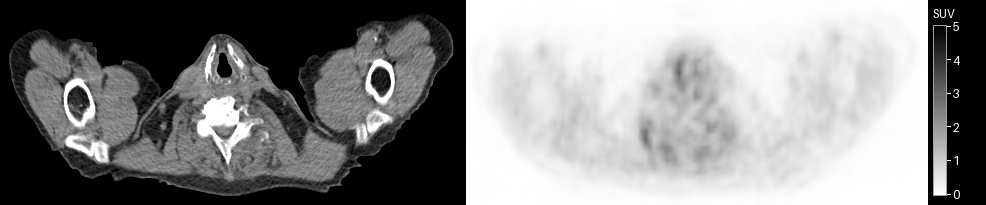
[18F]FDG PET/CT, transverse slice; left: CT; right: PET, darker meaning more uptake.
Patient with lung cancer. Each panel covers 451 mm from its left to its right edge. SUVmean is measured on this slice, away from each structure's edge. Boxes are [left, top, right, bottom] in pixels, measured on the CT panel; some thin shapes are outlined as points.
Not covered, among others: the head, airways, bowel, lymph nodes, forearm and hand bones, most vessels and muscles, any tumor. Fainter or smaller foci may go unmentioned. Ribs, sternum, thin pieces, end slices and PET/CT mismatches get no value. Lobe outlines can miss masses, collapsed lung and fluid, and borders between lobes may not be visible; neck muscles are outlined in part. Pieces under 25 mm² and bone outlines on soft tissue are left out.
Lower neck.
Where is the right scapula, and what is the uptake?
At [64, 133, 93, 155]; mean SUV 0.7.
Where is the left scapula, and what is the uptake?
At [367, 109, 392, 132]; mean SUV 0.6.
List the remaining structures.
Right lobe of the thyroid: [198, 77, 203, 86]
Right paraspinal muscles (part): [182, 139, 217, 169]; mean SUV 1.7
Right clavicle: [93, 142, 109, 161]
Left clavicle: [353, 125, 367, 142]
Left paraspinal muscles (part): [233, 140, 264, 172]; mean SUV 1.4
Right humerus: [64, 79, 95, 133]; mean SUV 0.4
Vertebrae (parts of three levels): [210, 98, 227, 104] and [200, 98, 247, 124] and outline 249,119 262,121 249,127 247,135 230,147 229,163 226,163 213,136 197,130 197,124 205,122 220,139 229,139 237,125; mean SUV 1.2
Left humerus: [365, 59, 394, 109]; mean SUV 0.4